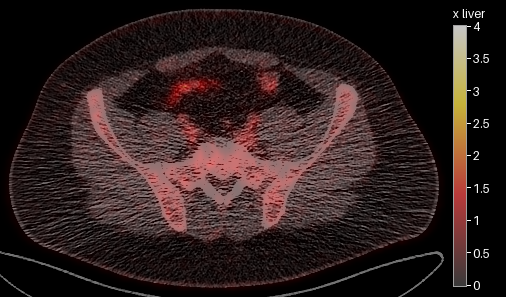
PET/CT with FDG, axial view; fused image.
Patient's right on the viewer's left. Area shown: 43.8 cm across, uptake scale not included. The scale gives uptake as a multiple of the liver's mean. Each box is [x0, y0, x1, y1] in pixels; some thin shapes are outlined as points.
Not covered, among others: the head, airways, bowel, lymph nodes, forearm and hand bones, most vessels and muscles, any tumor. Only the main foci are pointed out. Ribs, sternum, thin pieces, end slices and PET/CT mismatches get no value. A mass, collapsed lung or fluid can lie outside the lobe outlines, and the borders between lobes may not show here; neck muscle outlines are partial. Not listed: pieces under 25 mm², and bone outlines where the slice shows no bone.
Pelvic level.
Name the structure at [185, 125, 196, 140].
Right iliac vein.
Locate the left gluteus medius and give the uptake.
At [294, 110, 372, 200]; mean uptake 0.2 times the liver's.
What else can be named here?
Right iliac artery: [177, 114, 189, 124]
Right deep back muscles: [190, 199, 219, 237]; mean uptake 0.2 times the liver's
Sacrum: [162, 142, 281, 204]; mean uptake 0.8 times the liver's
Left deep back muscles: [228, 194, 258, 237]; mean uptake 0.2 times the liver's
Left ilium: outline 342,82 355,90 355,115 323,153 299,174 287,194 284,212 278,221 263,227 263,194 283,162 304,158 324,137 333,118 336,87; mean uptake 0.7 times the liver's
Right ilium: outline 94,88 101,90 105,115 122,146 139,161 147,164 159,162 164,177 181,194 186,210 186,229 177,230 170,226 147,179 111,149 94,129 86,101 86,94; mean uptake 0.7 times the liver's
Right gluteus maximus: [86, 190, 161, 234]; mean uptake 0.2 times the liver's
Left iliopsoas: [256, 96, 333, 157]; mean uptake 0.3 times the liver's
Left gluteus maximus: [288, 193, 352, 223]; mean uptake 0.2 times the liver's
Left iliac artery: [248, 114, 256, 123]
Right iliopsoas: [106, 105, 181, 160]; mean uptake 0.3 times the liver's
Right gluteus medius: [70, 125, 155, 207]; mean uptake 0.2 times the liver's
Left iliac vein: [236, 127, 256, 144]; mean uptake 0.9 times the liver's